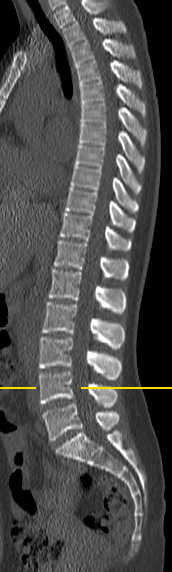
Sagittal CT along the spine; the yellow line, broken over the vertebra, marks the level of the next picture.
Level: L4.
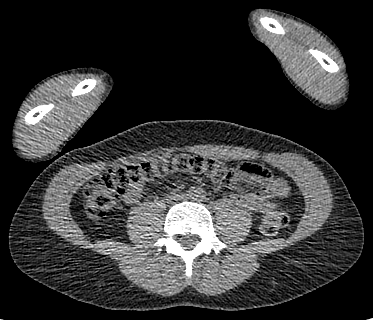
Transverse CT slice, soft-tissue window.
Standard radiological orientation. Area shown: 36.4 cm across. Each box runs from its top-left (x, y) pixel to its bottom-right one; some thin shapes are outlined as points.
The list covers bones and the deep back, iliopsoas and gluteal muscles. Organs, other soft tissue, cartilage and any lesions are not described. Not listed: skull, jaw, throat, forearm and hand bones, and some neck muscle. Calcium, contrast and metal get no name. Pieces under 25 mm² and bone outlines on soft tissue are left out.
L4 vertebra: (154, 201) to (225, 274). Left deep back muscles: (196, 250) to (255, 293). Right deep back muscles at (122, 252) to (184, 293). The left psoas is at (214, 200) to (248, 240). The right psoas is at (128, 200) to (164, 242).